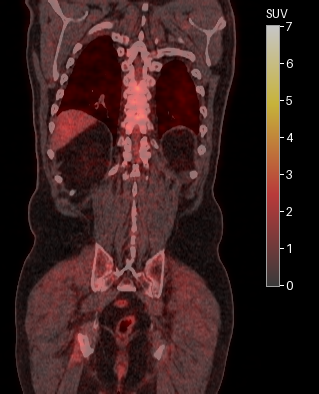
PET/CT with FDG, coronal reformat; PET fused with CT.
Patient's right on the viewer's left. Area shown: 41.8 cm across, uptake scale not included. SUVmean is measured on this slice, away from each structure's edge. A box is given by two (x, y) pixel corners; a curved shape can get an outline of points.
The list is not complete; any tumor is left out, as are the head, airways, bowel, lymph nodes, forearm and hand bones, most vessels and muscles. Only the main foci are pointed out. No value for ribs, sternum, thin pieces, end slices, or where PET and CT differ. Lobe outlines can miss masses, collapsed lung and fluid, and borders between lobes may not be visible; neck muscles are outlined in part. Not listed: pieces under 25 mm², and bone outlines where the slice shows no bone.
The plane lies in the back part of the trunk.
On this slice:
- Liver: (51, 111)-(94, 149); mean SUV 1.9
- Lower lobe of the left lung: (156, 58)-(198, 134); mean SUV 1.1, below the liver
- Lower lobe of the right lung: (58, 51)-(120, 136); mean SUV 0.9, below the liver
- Upper lobe of the right lung: (83, 36)-(113, 52)
- Left paraspinal muscles: (136, 169)-(176, 267) and (144, 9)-(163, 48); mean SUV 0.7
- Right paraspinal muscles: (94, 180)-(130, 265) and (120, 6)-(138, 40); mean SUV 0.6
- Left gluteus maximus: (168, 263)-(217, 393); mean SUV 0.8
- Right gluteus maximus: (28, 257)-(73, 393); mean SUV 0.8
- Right gluteus medius: (74, 244)-(92, 280); mean SUV 1.1
- Left iliac bone: (145, 250)-(163, 297); mean SUV 1.3
- Left ischium: (153, 343)-(164, 359)
- Right iliac bone: (90, 242)-(111, 290); mean SUV 1.4
- Right ischium: (76, 332)-(92, 357); mean SUV 1.3
- Right pelvic bone: (92, 321)-(96, 327)
- Sacrum: outline (127, 259) (128, 261) (132, 259) (130, 265) (135, 272) (143, 272) (145, 279) (150, 281) (151, 295) (146, 294) (141, 281) (136, 279) (129, 267) (123, 269) (122, 273) (116, 279) (113, 279) (105, 290) (101, 290) (102, 280) (110, 276) (112, 270) (114, 272) (116, 268) (121, 270) and (117, 280)-(134, 290); mean SUV 1.2
- Left scapula: outline (189, 17) (198, 28) (204, 28) (205, 30) (210, 30) (220, 17) (224, 21) (224, 25) (208, 39) (207, 55) (209, 65) (207, 65) (205, 55) (207, 46) (206, 34) (194, 25) (193, 27) (193, 24) (189, 22)
- Right scapula: outline (47, 0) (56, 0) (64, 16) (72, 17) (75, 21) (80, 19) (87, 11) (83, 20) (79, 23) (70, 20) (63, 30) (55, 60) (58, 73) (55, 80) (53, 78) (53, 64) (63, 23) (61, 17); mean SUV 0.7
- Vertebrae (parts of 17 levels): (142, 4)-(146, 10) and (142, 17)-(143, 25) and (139, 32)-(143, 40) and (121, 36)-(129, 44) and (155, 39)-(157, 42) and (127, 41)-(146, 52) and (127, 51)-(136, 63) and (141, 53)-(157, 65) and (142, 64)-(146, 80) and (127, 66)-(134, 80) and (125, 81)-(147, 93) and (125, 96)-(147, 108) and (125, 111)-(147, 123) and (125, 124)-(145, 134) and (141, 137)-(148, 155) and (123, 139)-(129, 149) and (123, 152)-(126, 157) and (142, 152)-(149, 168) and (121, 159)-(126, 166) and (127, 163)-(138, 177) and (123, 173)-(126, 179) and (132, 182)-(136, 194) and (131, 201)-(135, 215) and (131, 218)-(136, 232) and (130, 236)-(134, 243) and (130, 246)-(134, 256); mean SUV 1.8
- Right ribs: (88, 23)-(111, 35) and (112, 34)-(119, 40) and (73, 43)-(80, 53) and (117, 47)-(124, 55) and (66, 58)-(73, 68) and (121, 60)-(127, 72) and (60, 75)-(66, 83) and (123, 75)-(127, 85) and (56, 90)-(63, 100) and (123, 92)-(126, 98) and (51, 105)-(56, 115) and (122, 120)-(124, 127) and (48, 122)-(53, 132) and (118, 137)-(123, 145) and (48, 150)-(52, 158) and (109, 165)-(116, 173) and (54, 174)-(61, 183) and (69, 191)-(72, 194)
- Left ribs: (177, 39)-(182, 42) and (157, 49)-(194, 61) and (149, 62)-(160, 70) and (193, 69)-(200, 80) and (147, 75)-(154, 85) and (196, 86)-(204, 97) and (147, 92)-(150, 100) and (200, 107)-(206, 117) and (147, 120)-(151, 128) and (200, 126)-(206, 136) and (150, 141)-(157, 147) and (198, 146)-(204, 155) and (191, 171)-(196, 177)